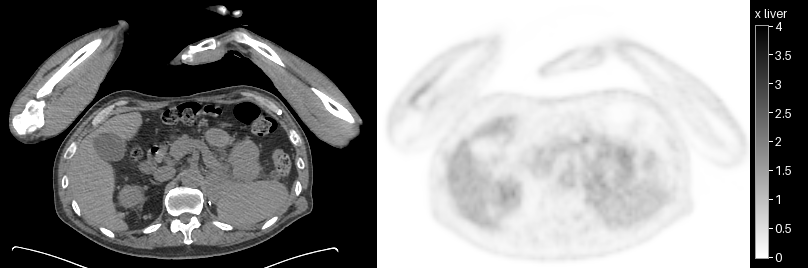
FDG PET/CT, transverse slice; CT on the left, PET in inverted gray scale on the right.
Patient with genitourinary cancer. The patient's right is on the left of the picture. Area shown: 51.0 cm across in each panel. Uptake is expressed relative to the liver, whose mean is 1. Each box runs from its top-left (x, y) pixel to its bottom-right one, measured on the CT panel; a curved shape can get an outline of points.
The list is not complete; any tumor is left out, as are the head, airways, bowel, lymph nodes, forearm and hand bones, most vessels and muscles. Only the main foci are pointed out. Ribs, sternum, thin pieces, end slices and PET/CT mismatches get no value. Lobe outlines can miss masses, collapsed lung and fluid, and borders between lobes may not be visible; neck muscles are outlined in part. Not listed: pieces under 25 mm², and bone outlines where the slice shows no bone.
Abdominal level.
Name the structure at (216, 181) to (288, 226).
Spleen, mean uptake 0.8 times the liver's.
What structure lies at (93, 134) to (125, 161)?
Gallbladder, mean uptake 0.3 times the liver's.
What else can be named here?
Right adrenal gland: (149, 180) to (160, 185)
Vertebrae (parts of two levels): (169, 188) to (198, 195) and (169, 204) to (201, 215) and (174, 219) to (199, 243) and (171, 220) to (177, 231); mean uptake 0.3 times the liver's
Pancreas: (169, 136) to (200, 159) and (212, 163) to (217, 169); mean uptake 0.8 times the liver's
Inferior vena cava: (154, 166) to (175, 182); mean uptake 0.6 times the liver's
Left ribs: (291, 131) to (301, 144) and (298, 159) to (303, 168) and (296, 182) to (301, 195) and (262, 217) to (276, 228) and (213, 221) to (230, 229)
Portal and splenic vein: (202, 150) to (207, 160) and (183, 150) to (189, 156)
Right humerus: (28, 126) to (35, 130)
Aorta: (180, 169) to (201, 186); mean uptake 0.8 times the liver's
Liver: (68, 113) to (142, 230); mean uptake on this slice 0.9 times the whole liver's mean
Right kidney: (120, 186) to (142, 207); mean uptake 1.2 times the liver's
Right ribs: (65, 144) to (75, 158) and (63, 176) to (67, 188) and (72, 201) to (79, 215) and (144, 224) to (160, 232) and (101, 229) to (113, 237)
Right deep back muscles: (132, 229) to (182, 246); mean uptake 0.3 times the liver's
Left deep back muscles: (193, 225) to (237, 245); mean uptake 0.3 times the liver's